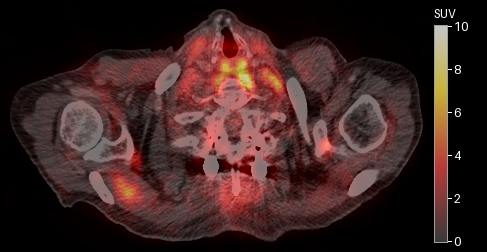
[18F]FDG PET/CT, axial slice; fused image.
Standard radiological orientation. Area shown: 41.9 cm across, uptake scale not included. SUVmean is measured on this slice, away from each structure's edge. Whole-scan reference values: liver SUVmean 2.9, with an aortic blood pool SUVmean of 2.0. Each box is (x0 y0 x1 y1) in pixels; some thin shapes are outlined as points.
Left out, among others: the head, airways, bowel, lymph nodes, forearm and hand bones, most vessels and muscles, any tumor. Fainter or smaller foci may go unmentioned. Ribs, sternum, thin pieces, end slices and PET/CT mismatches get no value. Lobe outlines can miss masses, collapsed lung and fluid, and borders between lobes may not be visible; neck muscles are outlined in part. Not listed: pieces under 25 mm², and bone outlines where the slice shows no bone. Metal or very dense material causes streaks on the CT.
Lower neck and top of the chest.
[{"structure": "left clavicle", "location": "outline 291,77 297,81 303,94 311,144 301,131 289,95 287,81", "uptake": "mean SUV 0.4"}, {"structure": "right clavicle", "location": "(155 63 180 96)", "uptake": "mean SUV 0.7"}, {"structure": "left humerus", "location": "(339 94 386 153)", "uptake": "mean SUV 0.4"}, {"structure": "right humerus", "location": "(60 101 102 153)", "uptake": "mean SUV 0.5"}, {"structure": "left scapula", "location": "(312 121 356 159) and (349 169 378 196)", "uptake": "mean SUV 1.5"}, {"structure": "right scapula", "location": "(82 126 133 164) and (89 170 113 203)", "uptake": "mean SUV 0.7"}, {"structure": "vertebrae (parts of four levels)", "location": "(221 78 240 87) and (212 88 267 107) and (195 96 210 101) and (201 110 227 138) and (240 110 270 140) and (229 139 245 161) and (194 141 199 147) and (231 172 239 184)", "uptake": "mean SUV 1.7"}, {"structure": "right ribs", "location": "(175 111 202 123) and (173 136 198 146)"}, {"structure": "left rib", "location": "(269 112 285 121)"}]
Focal uptake in the lower neck, near the midline, next to the spine, at (213 57 253 92): SUV up to 9.1 here. A focus of increased uptake lies in the lower neck, left of the midline, at (262 70 282 91); SUV up to 6.3 here. A focus of increased uptake lies at the level of the lower neck, 10 cm right of the midline, at (117 178 135 199); SUV up to 6.2 here. There is a focus of increased uptake in the lower neck, right of the midline (SUV up to 4.2 here), at (197 43 202 49).